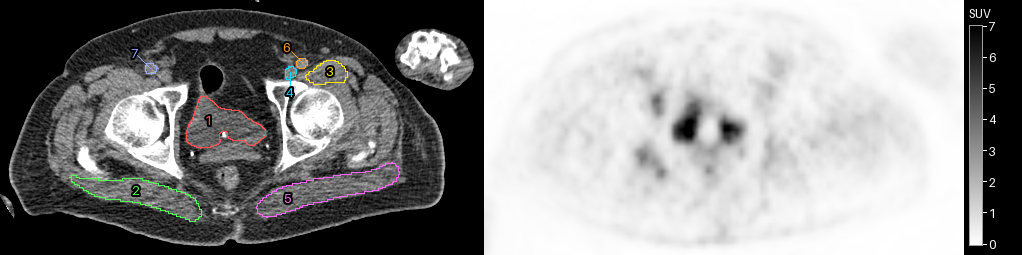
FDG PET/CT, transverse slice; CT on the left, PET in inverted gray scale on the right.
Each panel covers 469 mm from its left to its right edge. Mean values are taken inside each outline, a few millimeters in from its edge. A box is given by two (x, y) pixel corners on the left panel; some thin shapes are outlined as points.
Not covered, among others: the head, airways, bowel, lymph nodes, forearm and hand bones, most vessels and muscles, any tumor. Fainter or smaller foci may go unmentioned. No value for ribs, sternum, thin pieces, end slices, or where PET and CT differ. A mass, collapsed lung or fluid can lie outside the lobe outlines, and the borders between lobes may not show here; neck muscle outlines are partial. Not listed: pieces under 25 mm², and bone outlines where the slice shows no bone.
The slice passes through the pelvis.
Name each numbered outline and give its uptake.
1: urinary bladder, peak above SUV 7, the top of the scale
2: right gluteus maximus, SUVmean 0.6
3: left iliopsoas, SUVmean 0.4
4: left external iliac or femoral vein
5: left gluteus maximus, SUVmean 0.5
6: left external iliac or femoral artery
7: right external iliac or femoral artery
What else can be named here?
Right external iliac or femoral vein: (157, 69)-(171, 82)
Right gluteus medius: (54, 128)-(81, 165); SUVmean 0.7
Left gluteus minimus: (354, 103)-(368, 136)
Right iliopsoas: (106, 69)-(148, 88); SUVmean 0.7
Left hip bone around the acetabulum: (265, 80)-(327, 171); SUVmean 1.2
Right hip bone around the acetabulum: (129, 85)-(187, 177); SUVmean 2.0
Coccyx or lowest sacrum: (222, 205)-(233, 214)
Left femur: (291, 87)-(345, 138) and (351, 141)-(374, 162); SUVmean 0.5
Right femur: (104, 94)-(163, 148) and (77, 146)-(102, 174); SUVmean 0.5
On PET there is increased uptake at (190, 103)-(215, 141) and (236, 119)-(257, 142), in or next to the urinary bladder (highest among them: peak above SUV 7, the top of the scale).